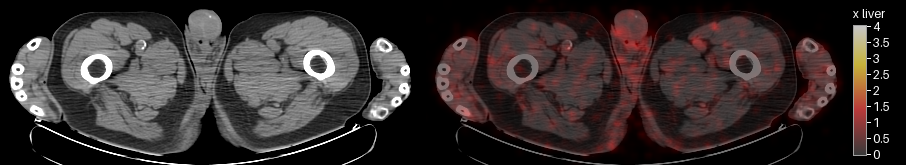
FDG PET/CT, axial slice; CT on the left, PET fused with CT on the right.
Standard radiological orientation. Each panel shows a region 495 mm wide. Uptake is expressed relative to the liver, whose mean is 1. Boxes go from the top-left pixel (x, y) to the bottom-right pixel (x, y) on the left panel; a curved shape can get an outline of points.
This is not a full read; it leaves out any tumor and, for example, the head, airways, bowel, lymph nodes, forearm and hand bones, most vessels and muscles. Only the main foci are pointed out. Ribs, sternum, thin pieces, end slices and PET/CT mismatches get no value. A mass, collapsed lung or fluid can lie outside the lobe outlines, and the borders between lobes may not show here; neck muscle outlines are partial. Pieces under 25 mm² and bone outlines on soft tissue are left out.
Upper thighs.
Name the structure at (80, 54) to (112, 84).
Right femur, mean uptake 0.2 times the liver's.
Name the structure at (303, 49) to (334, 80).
Left femur, mean uptake 0.1 times the liver's.
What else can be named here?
Left gluteus maximus: (260, 87) to (321, 134); mean uptake 0.1 times the liver's
Right gluteus maximus: (96, 92) to (159, 137); mean uptake 0.2 times the liver's